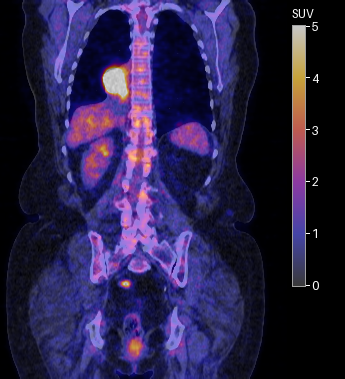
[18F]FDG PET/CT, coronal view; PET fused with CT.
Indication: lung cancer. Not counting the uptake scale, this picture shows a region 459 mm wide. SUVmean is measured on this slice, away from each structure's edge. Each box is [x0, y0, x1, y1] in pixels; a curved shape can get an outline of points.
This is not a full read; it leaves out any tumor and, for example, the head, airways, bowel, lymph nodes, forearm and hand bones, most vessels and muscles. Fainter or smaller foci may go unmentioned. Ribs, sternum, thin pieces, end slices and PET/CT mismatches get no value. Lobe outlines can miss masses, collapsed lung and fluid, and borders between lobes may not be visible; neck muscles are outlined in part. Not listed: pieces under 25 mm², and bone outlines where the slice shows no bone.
The plane lies in the back part of the trunk.
The right kidney is at [81, 137, 113, 185], SUVmean 2.2, similar to the liver. The liver is at [67, 105, 116, 147], SUVmean 2.4. Left lower lobe, [153, 15, 210, 136], SUVmean 0.5, well below the liver. The right lower lobe is at [69, 75, 104, 117] and [100, 68, 106, 74], SUVmean 0.5, well below the liver. The left upper lobe is at [163, 11, 177, 18]. The right upper lobe is at [75, 11, 128, 78], SUVmean 0.4, well below the liver. The spleen is at [171, 124, 207, 155], SUVmean 2.0, below the liver. Left deep back muscles: [151, 0, 158, 1] and [158, 206, 161, 209]. Right deep back muscles at [110, 225, 118, 232] and [124, 0, 128, 1]. Left gluteus maximus [200, 270, 240, 348] and [204, 364, 210, 374]: SUVmean 0.6. Right gluteus maximus, [32, 265, 78, 378], SUVmean 0.6. The left gluteus medius is at [189, 233, 215, 297], SUVmean 0.8. The right gluteus medius is at [67, 231, 90, 292], SUVmean 0.7. Right psoas, [111, 163, 123, 196], SUVmean 1.6. The left ilium is at [172, 231, 191, 286], SUVmean 1.4. Left hip bone, [165, 308, 183, 350], SUVmean 1.0. The right ilium is at [88, 231, 106, 282], SUVmean 1.8. Right ischium [86, 311, 102, 348]: SUVmean 0.9. The sacrum is at [142, 240, 175, 273] and [104, 246, 134, 275] and [127, 257, 150, 271], SUVmean 1.4. The left scapula is at outline 221,0 229,1 221,9 214,23 217,47 217,67 221,83 221,89 217,89 218,75 216,68 216,39 214,35 213,24 206,16 205,11 213,11 219,5, SUVmean 1.3. The right scapula is at outline 67,0 72,0 74,4 82,3 80,7 75,9 70,19 63,61 59,71 60,82 57,82 54,76 54,66 68,29, SUVmean 1.0. Vertebrae (parts of 17 levels), [130, 0, 149, 7] and [145, 2, 162, 16] and [123, 4, 138, 14] and [132, 15, 138, 33] and [146, 17, 152, 27] and [131, 32, 150, 46] and [131, 47, 150, 59] and [131, 60, 150, 72] and [131, 73, 150, 85] and [131, 86, 150, 98] and [130, 101, 152, 113] and [131, 114, 152, 127] and [129, 129, 138, 143] and [143, 129, 152, 143] and [127, 144, 135, 160] and [144, 146, 152, 160] and [126, 161, 133, 177] and [143, 165, 149, 175] and [122, 180, 127, 190] and [139, 182, 156, 194] and [136, 193, 150, 222] and [113, 197, 131, 224] and [146, 208, 152, 220] and [120, 212, 125, 224] and [125, 220, 150, 239] and [151, 227, 155, 234] and [122, 229, 124, 235] and [123, 235, 150, 247], SUVmean 2.2. Right ribs: [96, 6, 124, 16] and [128, 19, 132, 23] and [83, 32, 88, 40] and [130, 32, 131, 37] and [77, 49, 81, 57] and [72, 62, 76, 68] and [68, 75, 73, 82] and [67, 86, 70, 95] and [67, 101, 69, 110] and [65, 120, 67, 127] and [62, 146, 66, 153] and [67, 173, 70, 181]. Left ribs: [162, 4, 179, 10] and [153, 19, 157, 23] and [192, 24, 196, 33] and [150, 32, 153, 38] and [197, 39, 202, 48] and [151, 45, 152, 50] and [201, 53, 205, 59] and [205, 66, 208, 72] and [208, 81, 210, 89] and [210, 99, 212, 108] and [211, 120, 214, 130] and [213, 150, 216, 158] and [153, 150, 155, 155] and [205, 176, 209, 183].
Increased uptake in or close to the right kidney lies at [104, 152, 106, 155]; peak SUV 4.5 in this picture.
There is a focus of increased uptake in the chest, right of the midline, next to the right upper lobe and the right lower lobe (peak above SUV 5, the top of the scale), at [102, 66, 128, 98].
Further areas of uptake in the abdomen or pelvis: [122, 281, 128, 284]; peak above SUV 5, the top of the scale.